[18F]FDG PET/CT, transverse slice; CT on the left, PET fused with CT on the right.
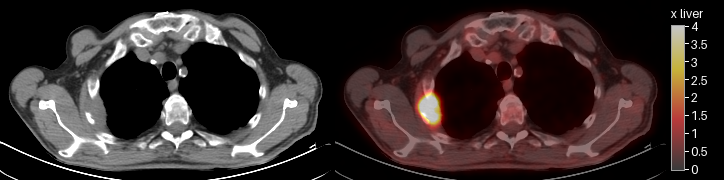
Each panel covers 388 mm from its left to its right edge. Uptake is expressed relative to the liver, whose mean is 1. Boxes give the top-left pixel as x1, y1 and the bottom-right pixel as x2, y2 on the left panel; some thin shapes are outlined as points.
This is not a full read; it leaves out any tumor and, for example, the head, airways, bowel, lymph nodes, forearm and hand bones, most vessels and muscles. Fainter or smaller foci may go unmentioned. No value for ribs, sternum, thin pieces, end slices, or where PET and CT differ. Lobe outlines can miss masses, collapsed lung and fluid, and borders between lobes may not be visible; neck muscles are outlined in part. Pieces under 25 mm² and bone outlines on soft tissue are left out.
Thoracic level.
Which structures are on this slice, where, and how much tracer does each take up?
Anatomy and uptake:
- Left upper lobe: x1=180 y1=44 x2=258 y2=133; mean uptake 0.2 times the liver's
- Right upper lobe: x1=100 y1=53 x2=167 y2=136; mean uptake 0.2 times the liver's
- Left deep back muscles: x1=180 y1=140 x2=202 y2=157; mean uptake 0.5 times the liver's
- Right deep back muscles: x1=150 y1=141 x2=172 y2=156; mean uptake 0.5 times the liver's
- Left clavicle: x1=184 y1=24 x2=201 y2=40
- Right clavicle: x1=130 y1=31 x2=151 y2=46
- Left scapula: outline 285,99 295,100 296,104 286,107 281,121 259,141 257,149 262,153 255,155 248,151 237,151 233,154 232,149 235,145 254,142 276,124 282,114
- Right scapula: outline 43,100 53,100 61,122 79,137 97,139 96,134 99,135 106,151 98,144 87,141 82,142 69,156 62,155 59,152 72,143 71,135 50,108 39,107
- Sternum: x1=137 y1=12 x2=194 y2=34
- Vertebrae (parts of three levels): x1=166 y1=94 x2=185 y2=107 and x1=165 y1=105 x2=188 y2=125 and x1=182 y1=131 x2=191 y2=135 and x1=163 y1=132 x2=171 y2=136 and x1=162 y1=134 x2=191 y2=147 and x1=196 y1=140 x2=205 y2=146 and x1=149 y1=142 x2=160 y2=148; mean uptake 0.8 times the liver's
- Right ribs: x1=107 y1=45 x2=124 y2=66 and x1=89 y1=81 x2=98 y2=97 and x1=87 y1=114 x2=93 y2=123 and x1=103 y1=134 x2=114 y2=143
- Left ribs: x1=207 y1=29 x2=226 y2=45 and x1=240 y1=54 x2=255 y2=67 and x1=259 y1=87 x2=264 y2=97 and x1=249 y1=114 x2=259 y2=127 and x1=212 y1=139 x2=221 y2=144
A focus of increased uptake lies in the chest, right of the midline, next to the right upper lobe and a right rib, at x1=81 y1=92 x2=107 y2=127; peak over 4 x liver, where the scale ends.